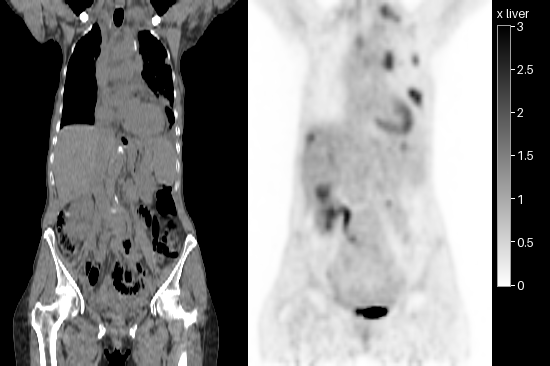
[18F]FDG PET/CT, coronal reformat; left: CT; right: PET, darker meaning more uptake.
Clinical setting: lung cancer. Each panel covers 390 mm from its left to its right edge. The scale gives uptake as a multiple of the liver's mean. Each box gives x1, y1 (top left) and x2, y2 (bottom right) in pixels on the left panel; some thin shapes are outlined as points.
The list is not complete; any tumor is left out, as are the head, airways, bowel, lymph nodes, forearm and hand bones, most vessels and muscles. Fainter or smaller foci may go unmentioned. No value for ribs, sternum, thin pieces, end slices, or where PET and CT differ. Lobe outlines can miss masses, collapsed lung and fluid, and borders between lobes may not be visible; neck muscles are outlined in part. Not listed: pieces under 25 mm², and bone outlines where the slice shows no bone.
The plane lies in the middle of the trunk.
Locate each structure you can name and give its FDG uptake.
Urinary bladder x1=103 y1=307 x2=140 y2=318: peak above 3 times the liver's mean, the top of the scale. Right kidney x1=68 y1=197 x2=85 y2=218: mean uptake 1.5 times the liver's. The liver is at x1=54 y1=125 x2=114 y2=205 and x1=131 y1=141 x2=152 y2=149, mean uptake on this slice 1.0 times the whole liver's mean outside the focus. Left lower lobe: x1=167 y1=109 x2=173 y2=124. Right lower lobe at x1=60 y1=113 x2=94 y2=127. Right middle lobe x1=63 y1=78 x2=96 y2=115: mean uptake 0.3 times the liver's. Left upper lobe, x1=138 y1=31 x2=173 y2=96, mean uptake 0.4 times the liver's. The right upper lobe is at x1=67 y1=25 x2=100 y2=77, mean uptake 0.3 times the liver's. Pancreas at x1=127 y1=181 x2=137 y2=196. The spleen is at x1=152 y1=138 x2=174 y2=184, mean uptake 0.7 times the liver's. Stomach x1=130 y1=147 x2=154 y2=199: mean uptake 0.8 times the liver's. Myocardium at outline 139,100 151,100 152,103 157,103 159,108 162,109 165,124 161,134 155,134 154,137 140,137 139,134 130,134 130,131 125,130 123,127 122,122 124,119 127,125 130,125 131,128 136,128 137,131 155,131 160,124 156,109 152,108 151,105 143,105. Left atrium: x1=107 y1=88 x2=136 y2=118. Right atrium, x1=95 y1=97 x2=115 y2=124, mean uptake 0.8 times the liver's. Left ventricle, x1=125 y1=103 x2=159 y2=130, mean uptake 1.1 times the liver's. Aorta x1=106 y1=150 x2=122 y2=196 and x1=115 y1=41 x2=135 y2=58: mean uptake 0.8 times the liver's. Left iliac artery at x1=152 y1=275 x2=154 y2=284. Right iliac artery: x1=100 y1=231 x2=105 y2=240 and x1=78 y1=269 x2=86 y2=277. Left external iliac or femoral vein: x1=149 y1=282 x2=155 y2=293. The right iliac vein is at x1=80 y1=275 x2=83 y2=284. Inferior vena cava, x1=92 y1=160 x2=107 y2=215 and x1=97 y1=119 x2=113 y2=137, mean uptake 0.8 times the liver's. Pulmonary artery, x1=111 y1=63 x2=137 y2=80, mean uptake 0.8 times the liver's. The left gluteus medius is at x1=189 y1=247 x2=204 y2=306, mean uptake 0.2 times the liver's. Right gluteus medius x1=29 y1=241 x2=49 y2=306: mean uptake 0.3 times the liver's. Left gluteus minimus x1=181 y1=260 x2=192 y2=306: mean uptake 0.3 times the liver's. Right gluteus minimus x1=40 y1=257 x2=55 y2=302: mean uptake 0.4 times the liver's. Left iliopsoas, outline 134,222 140,222 143,234 157,257 160,269 172,263 181,250 179,262 160,287 156,284 154,275 150,271 144,253 139,246 and x1=171 y1=325 x2=179 y2=337, mean uptake 0.3 times the liver's. The right iliopsoas is at outline 89,228 91,228 92,237 88,256 78,266 76,281 73,281 73,278 57,256 56,247 66,260 75,260 83,246, mean uptake 0.4 times the liver's. The left ilium and acetabulum are at outline 188,235 192,235 194,238 195,246 189,250 181,266 181,274 178,278 179,293 176,293 175,296 174,293 169,293 164,299 160,299 157,312 153,315 150,309 151,300 160,288 166,284 171,272 174,271 182,259, mean uptake 0.5 times the liver's. The left inferior pubic (ischiopubic) ramus is at x1=129 y1=325 x2=136 y2=337. The right ilium and acetabulum are at outline 47,228 51,228 52,231 56,256 80,291 83,300 83,312 81,312 78,303 75,302 72,296 67,296 66,293 56,293 58,284 56,263 53,259 51,247 44,237, mean uptake 0.6 times the liver's. Right inferior pubic (ischiopubic) ramus: x1=98 y1=325 x2=105 y2=337. Left clavicle at x1=152 y1=16 x2=159 y2=24. Right clavicle at x1=81 y1=13 x2=87 y2=21. Left femur, x1=157 y1=294 x2=196 y2=327 and x1=179 y1=350 x2=186 y2=365, mean uptake 0.2 times the liver's. Right femur, x1=32 y1=291 x2=77 y2=365, mean uptake 0.5 times the liver's. Right ribs at x1=84 y1=25 x2=90 y2=33 and x1=72 y1=44 x2=74 y2=52 and x1=64 y1=69 x2=66 y2=74 and x1=62 y1=88 x2=63 y2=93 and x1=60 y1=106 x2=61 y2=112 and x1=56 y1=122 x2=59 y2=130 and x1=53 y1=138 x2=55 y2=143 and x1=51 y1=153 x2=52 y2=162 and x1=50 y1=172 x2=53 y2=184. The left ribs are at x1=151 y1=31 x2=158 y2=40 and x1=167 y1=53 x2=169 y2=58 and x1=172 y1=72 x2=174 y2=80 and x1=174 y1=88 x2=175 y2=96 and x1=174 y1=109 x2=176 y2=118 and x1=176 y1=125 x2=179 y2=134 and x1=176 y1=141 x2=179 y2=152 and x1=176 y1=160 x2=179 y2=171 and x1=176 y1=181 x2=178 y2=187.
On PET there is increased uptake at x1=79 y1=210 x2=86 y2=218, in or next to the right kidney (peak uptake 2.4 times the liver's mean).
Focal uptake in the chest, left of the midline, next to the left upper lobe, at x1=160 y1=88 x2=173 y2=105: peak uptake 2.5 times the liver's mean. Focal uptake in the chest, left of the midline, next to the left upper lobe and the pulmonary artery, at x1=136 y1=53 x2=144 y2=68: peak uptake 2.3 times the liver's mean. A focus of increased uptake lies over the liver, at x1=70 y1=191 x2=77 y2=196; peak uptake 2.3 times the liver's mean. A focus of increased uptake lies in the lower neck or upper chest, left of the midline, at x1=133 y1=6 x2=146 y2=18; peak uptake 2.0 times the liver's mean. There is a focus of increased uptake in the chest, left of the midline, next to the left upper lobe and a left rib (peak uptake 1.6 times the liver's mean), at x1=166 y1=56 x2=168 y2=62.
There is also increased uptake at x1=95 y1=210 x2=101 y2=224 (peak uptake 2.9 times the liver's mean), outside the named organs. Uptake is also increased at x1=79 y1=222 x2=80 y2=227 (peak uptake 2.1 times the liver's mean).